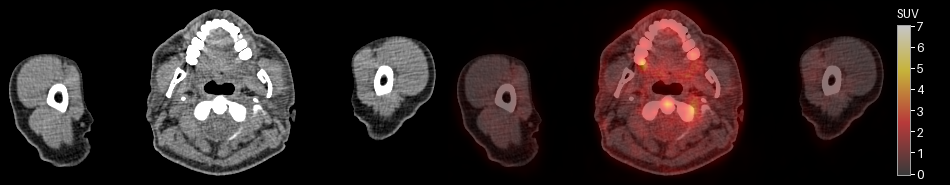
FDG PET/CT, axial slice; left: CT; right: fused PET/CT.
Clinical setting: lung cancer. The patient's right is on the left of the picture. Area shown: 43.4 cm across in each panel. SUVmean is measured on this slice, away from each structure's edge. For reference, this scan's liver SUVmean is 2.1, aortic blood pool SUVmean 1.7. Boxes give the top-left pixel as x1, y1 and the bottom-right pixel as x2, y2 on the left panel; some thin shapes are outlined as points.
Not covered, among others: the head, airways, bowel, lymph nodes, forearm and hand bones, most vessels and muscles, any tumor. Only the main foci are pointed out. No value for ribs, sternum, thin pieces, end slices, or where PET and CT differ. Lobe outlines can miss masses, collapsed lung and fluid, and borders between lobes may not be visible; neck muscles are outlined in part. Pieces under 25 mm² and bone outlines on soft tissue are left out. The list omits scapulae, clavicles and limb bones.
Level of the upper cervical spine.
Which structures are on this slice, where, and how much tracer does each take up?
| Structure | Location |
|---|---|
| cervical vertebrae (parts of two levels) | x1=215 y1=96 x2=225 y2=103 and x1=194 y1=102 x2=210 y2=119 and x1=228 y1=102 x2=245 y2=121 and x1=212 y1=102 x2=225 y2=113 and x1=254 y1=105 x2=262 y2=113 |
Focal uptake at the level of the upper neck, right of the midline, in front of the spine, at x1=190 y1=58 x2=199 y2=70: peak SUV 4.1 in this picture. Focal uptake at the level of the upper neck, left of the midline, next to the spine, at x1=241 y1=99 x2=249 y2=118: peak SUV 4.1 in this picture. At the edge of a vertebra, degenerative change or muscle can take up FDG; infection, inflammation or a tumor can look the same.